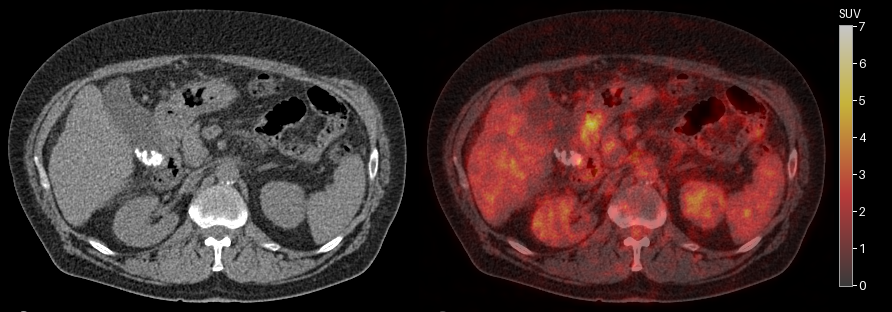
18F-FDG PET/CT, axial view; left: CT; right: fused PET/CT.
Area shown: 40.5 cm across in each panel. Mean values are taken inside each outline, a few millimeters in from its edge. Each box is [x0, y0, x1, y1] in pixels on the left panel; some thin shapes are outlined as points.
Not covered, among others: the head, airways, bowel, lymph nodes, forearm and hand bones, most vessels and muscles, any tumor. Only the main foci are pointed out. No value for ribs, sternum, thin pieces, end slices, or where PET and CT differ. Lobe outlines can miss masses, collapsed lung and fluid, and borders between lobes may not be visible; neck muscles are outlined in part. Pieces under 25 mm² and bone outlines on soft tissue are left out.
Abdomen.
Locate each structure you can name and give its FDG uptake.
Anatomy and uptake:
Left adrenal gland: [258, 163, 274, 171]
Gallbladder: [102, 78, 157, 148]; SUVmean about 1.3
Left kidney: [259, 181, 304, 228]; SUVmean about 2.8
Right kidney: [113, 195, 178, 246]; SUVmean about 2.5
Liver: [48, 84, 133, 225]; SUVmean about 2.2
Pancreas: [182, 124, 207, 165]; SUVmean about 2.1
Spleen: [307, 155, 364, 243]; SUVmean about 2.2
Stomach: [162, 78, 237, 128]; SUVmean about 1.7; in or next to it: peak SUV 5.7 in this picture
Aorta: [215, 160, 238, 182]; SUVmean about 2.4
Inferior vena cava: [188, 171, 197, 179]
Left deep back muscles: [224, 244, 301, 280]; SUVmean about 0.7
Right deep back muscles: [131, 246, 210, 280]; SUVmean about 0.8
Right psoas: [184, 221, 190, 231]
Vertebra: outline 191,207 197,209 202,218 224,218 235,221 242,214 246,214 246,219 234,228 223,223 201,226 191,219 and outline 208,238 214,238 216,241 224,238 229,240 229,245 222,245 220,249 220,270 213,270 215,247 207,243 205,240
Right rib: [88, 240, 112, 253]
Left ribs: [368, 149, 377, 177] and [318, 237, 341, 251]